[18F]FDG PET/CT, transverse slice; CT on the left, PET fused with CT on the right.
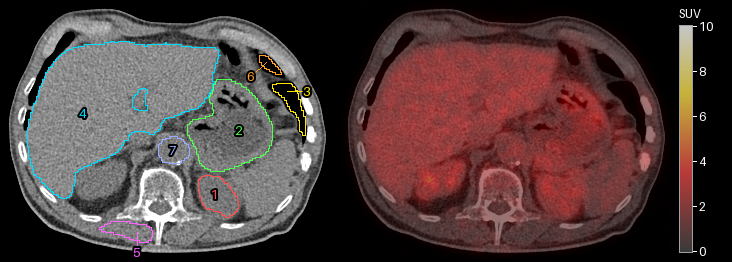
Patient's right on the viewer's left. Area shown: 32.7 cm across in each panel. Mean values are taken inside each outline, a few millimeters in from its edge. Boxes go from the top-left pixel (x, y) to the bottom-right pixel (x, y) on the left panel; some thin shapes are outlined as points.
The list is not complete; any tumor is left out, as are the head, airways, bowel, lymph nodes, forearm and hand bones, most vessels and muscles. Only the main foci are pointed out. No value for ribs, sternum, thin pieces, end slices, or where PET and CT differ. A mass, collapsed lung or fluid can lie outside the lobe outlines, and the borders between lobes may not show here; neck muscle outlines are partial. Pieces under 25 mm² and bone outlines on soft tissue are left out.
Level of the lung bases and upper abdomen.
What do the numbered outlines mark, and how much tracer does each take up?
1: left kidney, SUVmean 2.7
2: stomach, SUVmean 2.3
3: left lower lobe
4: liver, SUVmean 2.4
5: right deep back muscles, SUVmean 0.9
6: left upper lobe
7: aorta, SUVmean 2.2
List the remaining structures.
Right adrenal gland: (119, 144) to (135, 151)
Right kidney: (76, 159) to (126, 198); SUVmean 2.9
Right lower lobe: outline (67, 33) (71, 33) (71, 40) (47, 64) (35, 90) (34, 100) (30, 103) (30, 92) (39, 72) (45, 61) (55, 52) (59, 41)
Spleen: (229, 139) to (295, 215); SUVmean 1.6
Inferior vena cava: (129, 132) to (151, 145)
Portal and splenic vein: (133, 89) to (146, 108)
Left deep back muscles: (165, 220) to (221, 245); SUVmean 0.7
Vertebra: (132, 169) to (189, 245) and (118, 212) to (129, 217); SUVmean 1.7
Right ribs: (25, 78) to (35, 92) and (19, 107) to (26, 122) and (19, 141) to (26, 160) and (39, 186) to (54, 200) and (81, 215) to (100, 220)
Left ribs: (301, 96) to (312, 112) and (307, 127) to (314, 140) and (301, 153) to (309, 169) and (276, 195) to (291, 211) and (221, 224) to (243, 228)
On PET there is increased uptake at (87, 176) to (93, 181), in or next to the right kidney (peak SUV 4.7 in this picture).